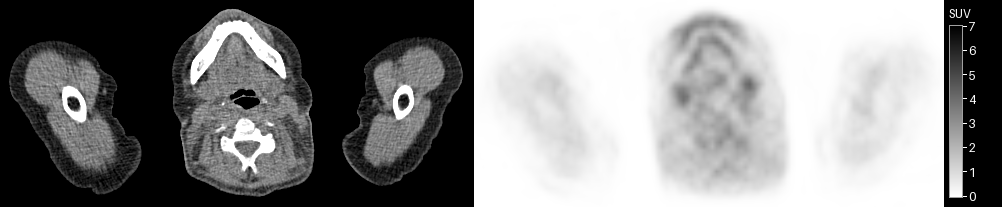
[18F]FDG PET/CT, axial slice; left: CT; right: PET, darker meaning more uptake.
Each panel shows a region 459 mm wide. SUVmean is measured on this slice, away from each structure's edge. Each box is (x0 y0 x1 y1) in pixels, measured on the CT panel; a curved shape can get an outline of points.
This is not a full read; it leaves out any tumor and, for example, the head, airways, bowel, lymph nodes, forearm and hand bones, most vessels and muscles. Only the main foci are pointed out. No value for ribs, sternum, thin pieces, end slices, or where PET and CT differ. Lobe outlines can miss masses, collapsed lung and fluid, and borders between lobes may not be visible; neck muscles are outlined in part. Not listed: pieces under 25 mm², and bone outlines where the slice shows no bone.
Level of the middle cervical spine.
Anatomy and uptake:
- Left deep back muscles (part): (258 159 272 175)
- Left humerus: (393 84 413 119); SUVmean 0.7
- Right humerus: (62 85 86 122); SUVmean 0.8
- Cervical vertebrae (parts of two levels): (235 119 254 130) and outline 256,128 261,136 271,135 274,147 255,156 255,172 251,166 243,169 239,156 221,147 221,138 232,139 235,131 249,136
There is a focus of increased uptake at the level of the middle of the neck, left of the midline, in front of the spine (peak SUV 4.2 in this picture), at (268 78 280 92). A focus of increased uptake lies at the level of the middle of the neck, right of the midline, in front of the spine, at (203 87 215 104); peak SUV 3.9 in this picture. There is a focus of increased uptake at the level of the middle of the neck, over 4 cm in front of the spine, right of the midline (peak SUV 3.5 in this picture), at (209 24 222 39).